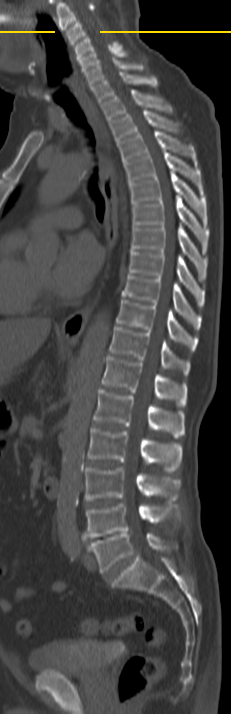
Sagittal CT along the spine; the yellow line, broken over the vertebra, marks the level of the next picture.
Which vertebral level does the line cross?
Level: C3.
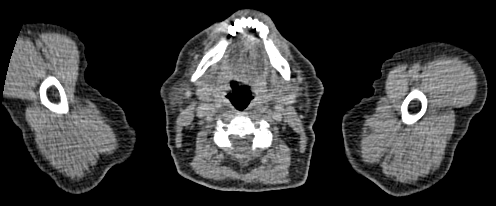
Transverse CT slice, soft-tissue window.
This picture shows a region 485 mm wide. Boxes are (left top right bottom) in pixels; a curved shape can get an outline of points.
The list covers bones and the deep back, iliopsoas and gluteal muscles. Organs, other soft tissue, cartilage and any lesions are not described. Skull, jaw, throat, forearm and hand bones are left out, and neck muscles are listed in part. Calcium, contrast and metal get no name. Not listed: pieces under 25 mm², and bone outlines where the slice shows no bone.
| Structure | Location |
|---|---|
| C3 vertebra | (215 117 270 145) |
| part of C4 | (260 131 271 145) and (254 137 257 147) |
| left humerus | (401 90 426 124) |
| right humerus | (40 76 68 113) |